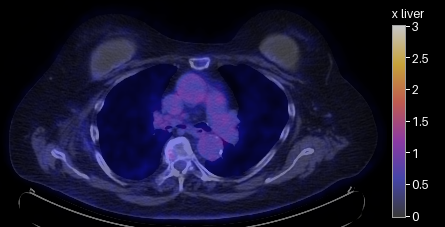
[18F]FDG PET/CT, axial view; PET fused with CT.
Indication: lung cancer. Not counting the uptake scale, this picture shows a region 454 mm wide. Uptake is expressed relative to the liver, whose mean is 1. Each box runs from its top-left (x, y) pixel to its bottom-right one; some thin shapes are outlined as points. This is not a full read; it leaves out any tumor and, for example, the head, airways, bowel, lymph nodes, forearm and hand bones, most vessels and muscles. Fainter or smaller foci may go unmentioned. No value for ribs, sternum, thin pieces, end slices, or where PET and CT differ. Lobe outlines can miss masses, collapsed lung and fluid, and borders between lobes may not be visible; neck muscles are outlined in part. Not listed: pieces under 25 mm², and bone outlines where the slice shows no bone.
Chest.
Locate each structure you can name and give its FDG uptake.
| Structure | Location | Uptake |
|---|---|---|
| left lower lobe | (207, 143) to (262, 175) | mean uptake 0.3 times the liver's |
| right lower lobe | (100, 132) to (170, 179) | mean uptake 0.3 times the liver's |
| left upper lobe | (219, 66) to (287, 156) | mean uptake 0.3 times the liver's |
| right upper lobe | (98, 66) to (175, 139) | mean uptake 0.3 times the liver's |
| aorta | (176, 73) to (204, 103) and (198, 134) to (222, 161) | mean uptake 0.8 times the liver's |
| pulmonary artery | (207, 93) to (235, 140) | mean uptake 0.8 times the liver's |
| left deep back muscles | (185, 177) to (211, 191) | mean uptake 0.3 times the liver's |
| right deep back muscles | (154, 179) to (177, 193) | mean uptake 0.3 times the liver's |
| left scapula | (265, 148) to (312, 183) | - |
| right scapula | (52, 149) to (88, 178) | - |
| sternum | (190, 58) to (209, 70) | - |
| vertebrae (parts of two levels) | (173, 137) to (192, 158) and outline (170, 141) (172, 141) (173, 155) (179, 158) (172, 164) (178, 174) (168, 176) (158, 184) (157, 178) (168, 166) (165, 149) and (182, 162) to (192, 172) and (195, 171) to (206, 180) and (177, 175) to (183, 190) | - |
| right ribs | (95, 101) to (103, 111) and (90, 126) to (98, 143) and (96, 153) to (124, 184) | - |
| left ribs | (261, 70) to (283, 89) and (288, 99) to (294, 117) and (280, 122) to (290, 141) and outline (274, 145) (278, 148) (274, 155) (258, 171) (243, 180) (235, 181) (248, 175) and (193, 158) to (221, 181) | - |